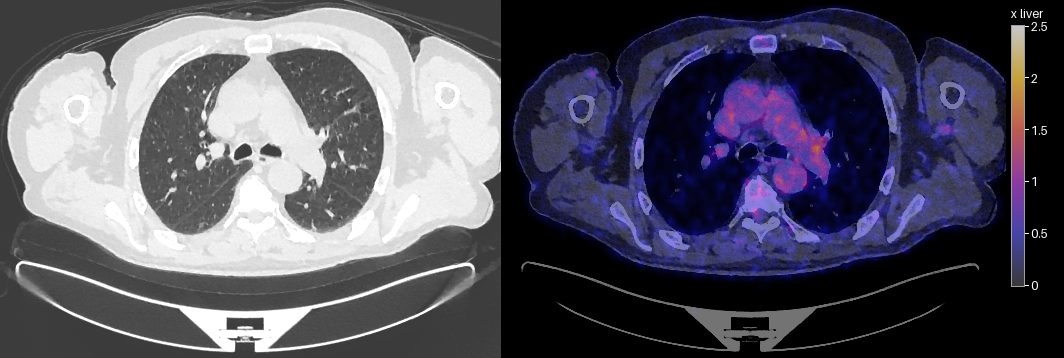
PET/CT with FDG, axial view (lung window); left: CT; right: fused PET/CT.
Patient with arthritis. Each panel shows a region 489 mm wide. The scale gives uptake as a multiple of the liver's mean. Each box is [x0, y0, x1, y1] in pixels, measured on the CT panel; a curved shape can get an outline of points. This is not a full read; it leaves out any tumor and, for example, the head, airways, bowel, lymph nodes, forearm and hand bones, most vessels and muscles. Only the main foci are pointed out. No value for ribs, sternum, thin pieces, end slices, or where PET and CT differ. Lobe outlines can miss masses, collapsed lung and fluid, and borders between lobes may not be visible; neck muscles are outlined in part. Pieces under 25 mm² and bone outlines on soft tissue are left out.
Thoracic level.
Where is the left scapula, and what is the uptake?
Outline 411,194 418,196 418,206 399,225 395,235 390,240 383,241 383,237 389,234 396,224 397,216; mean uptake 0.5 times the liver's.
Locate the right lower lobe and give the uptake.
Outline 244,161 252,162 252,166 235,184 232,200 220,221 194,235 168,229 232,176; mean uptake 0.2 times the liver's.
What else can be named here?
Right scapula: outline 110,202 117,205 129,225 132,238 146,249 138,249 130,241 125,228 107,215 105,205
Left upper lobe: [268, 47, 384, 203]; mean uptake 0.1 times the liver's
Right deep back muscles: [215, 230, 251, 253]; mean uptake 0.4 times the liver's
Aorta: [221, 81, 260, 121] and [268, 161, 301, 192]; mean uptake 0.8 times the liver's
Left humerus: [436, 81, 459, 107]; mean uptake 0.2 times the liver's
Right humerus: [62, 95, 89, 123]; mean uptake 0.3 times the liver's
Right ribs: outline 201,45 203,53 187,59 160,84 160,80 175,60 and [130, 137, 137, 167] and [133, 191, 145, 213] and [219, 207, 237, 230] and [153, 230, 182, 249]
Pulmonary artery: [260, 88, 322, 172]; mean uptake 0.8 times the liver's
Left deep back muscles: [260, 230, 297, 253]; mean uptake 0.4 times the liver's
Right upper lobe: [138, 53, 249, 226]; mean uptake 0.2 times the liver's
Sternum: [245, 33, 272, 53]
Left lower lobe: [285, 171, 364, 233]; mean uptake 0.2 times the liver's
Left ribs: [317, 36, 340, 50] and [377, 86, 391, 132] and [375, 166, 389, 193] and outline 276,202 278,210 291,224 314,239 294,241 285,225 271,213 271,208 and [349, 211, 373, 239]
Vertebrae (parts of two levels): [238, 177, 272, 212] and [240, 217, 248, 222] and [263, 217, 272, 222] and [237, 222, 274, 241]; mean uptake 0.7 times the liver's